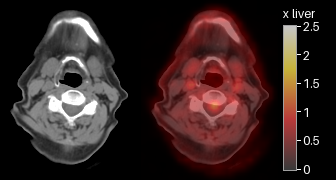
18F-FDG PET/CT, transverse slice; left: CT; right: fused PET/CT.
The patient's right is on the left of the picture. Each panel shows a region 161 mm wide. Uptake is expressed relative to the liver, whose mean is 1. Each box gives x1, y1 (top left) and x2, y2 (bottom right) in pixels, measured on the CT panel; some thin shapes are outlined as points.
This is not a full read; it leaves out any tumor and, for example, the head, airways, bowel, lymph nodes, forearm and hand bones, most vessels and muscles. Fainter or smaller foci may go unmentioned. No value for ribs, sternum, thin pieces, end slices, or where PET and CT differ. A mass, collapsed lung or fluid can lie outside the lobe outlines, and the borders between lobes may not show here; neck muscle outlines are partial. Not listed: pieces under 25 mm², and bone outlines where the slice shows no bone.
Level of the middle cervical spine.
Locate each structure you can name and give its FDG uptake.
[{"structure": "cervical vertebrae (parts of two levels)", "location": "x1=62 y1=90 x2=84 y2=104 and outline 50,96 60,101 62,110 69,117 79,114 86,105 92,102 95,102 95,106 91,114 81,114 70,119 58,111 49,109 and x1=68 y1=119 x2=73 y2=125"}]